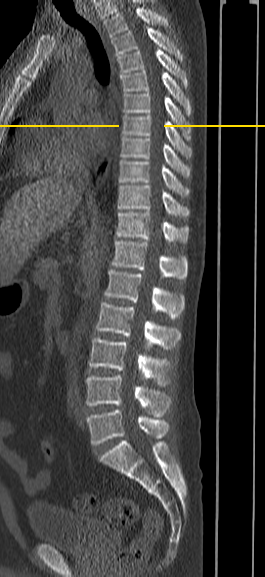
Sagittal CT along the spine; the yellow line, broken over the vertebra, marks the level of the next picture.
The slice is at T7.
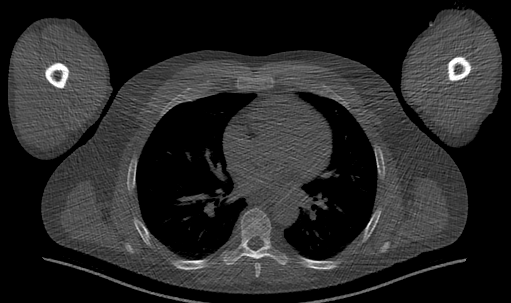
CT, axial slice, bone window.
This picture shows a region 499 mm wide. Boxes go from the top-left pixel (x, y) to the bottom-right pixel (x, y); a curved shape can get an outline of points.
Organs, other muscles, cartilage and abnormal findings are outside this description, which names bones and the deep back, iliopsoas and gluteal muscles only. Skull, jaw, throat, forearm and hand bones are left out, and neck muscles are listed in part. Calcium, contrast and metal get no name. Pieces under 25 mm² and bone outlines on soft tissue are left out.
[{"structure": "part of T6", "location": "(254, 262) to (259, 275)"}, {"structure": "T7", "location": "(223, 208) to (287, 264)"}, {"structure": "left rib 4", "location": "(331, 94) to (347, 106)"}, {"structure": "left rib 5", "location": "(374, 147) to (384, 178)"}, {"structure": "left rib 6", "location": "(362, 210) to (379, 243)"}, {"structure": "left rib 7", "location": "(297, 257) to (335, 269)"}, {"structure": "right rib 4", "location": "(160, 97) to (178, 115)"}, {"structure": "right rib 5", "location": "(126, 159) to (136, 190)"}, {"structure": "right rib 6", "location": "(134, 219) to (150, 246)"}, {"structure": "right rib 7", "location": "outline (224, 252) (226, 252) (221, 259) (196, 269) (180, 269) (174, 264) (179, 260) (212, 260) (218, 258)"}, {"structure": "sternum", "location": "(236, 75) to (274, 88)"}, {"structure": "left humerus", "location": "(447, 56) to (471, 81)"}, {"structure": "right humerus", "location": "(45, 62) to (69, 88)"}, {"structure": "left scapula", "location": "(381, 242) to (388, 251)"}, {"structure": "right scapula", "location": "(126, 244) to (133, 252)"}, {"structure": "left paraspinal muscles", "location": "(262, 259) to (299, 279)"}, {"structure": "right paraspinal muscles", "location": "(213, 257) to (252, 279)"}]